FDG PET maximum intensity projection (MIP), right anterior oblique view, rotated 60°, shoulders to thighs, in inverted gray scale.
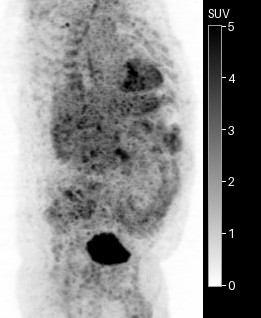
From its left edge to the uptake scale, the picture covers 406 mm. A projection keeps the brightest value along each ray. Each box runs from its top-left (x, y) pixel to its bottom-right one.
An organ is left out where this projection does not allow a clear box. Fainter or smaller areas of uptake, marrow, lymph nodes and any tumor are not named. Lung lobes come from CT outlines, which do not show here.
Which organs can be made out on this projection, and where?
[{"structure": "heart", "location": "(87, 44) to (166, 101)", "uptake": "peak above SUV 5, the top of the scale"}, {"structure": "right kidney", "location": "(47, 109) to (88, 167)", "uptake": "peak SUV 4.7 in this picture"}, {"structure": "left kidney", "location": "(87, 116) to (128, 173)", "uptake": "peak above SUV 5, the top of the scale"}, {"structure": "urinary bladder", "location": "(83, 232) to (134, 270)", "uptake": "peak above SUV 5, the top of the scale"}]
There is a focus of increased uptake in the lower neck, near the midline (peak SUV 3.9 in this picture), at (90, 4) to (98, 13).
Further areas of uptake project over the abdomen or pelvis at (114, 148) to (130, 162), (64, 190) to (73, 200), (141, 122) to (150, 131) and (170, 134) to (176, 143); highest among them: peak above SUV 5, the top of the scale.